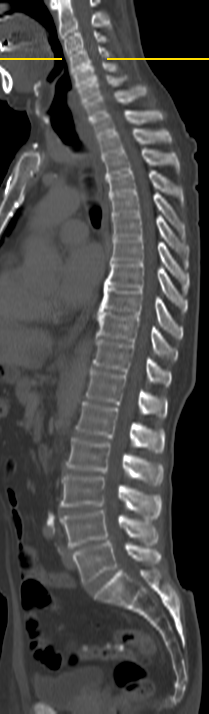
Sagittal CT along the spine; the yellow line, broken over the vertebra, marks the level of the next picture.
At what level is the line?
Level: C4.
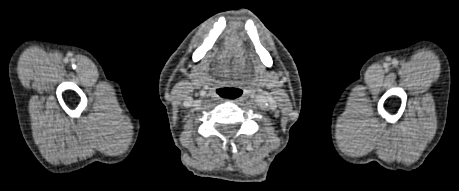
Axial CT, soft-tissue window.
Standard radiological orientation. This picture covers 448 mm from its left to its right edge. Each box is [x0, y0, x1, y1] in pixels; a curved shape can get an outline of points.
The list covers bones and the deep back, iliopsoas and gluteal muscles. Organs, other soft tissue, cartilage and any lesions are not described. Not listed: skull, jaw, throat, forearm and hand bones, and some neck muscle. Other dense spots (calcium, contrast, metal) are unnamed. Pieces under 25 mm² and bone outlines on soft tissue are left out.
The C4 vertebra is at [199, 103, 243, 145] and [238, 122, 257, 134] and [247, 111, 260, 118] and [230, 142, 235, 151]. Left humerus: [378, 87, 405, 122]. Right humerus: [57, 81, 86, 117].